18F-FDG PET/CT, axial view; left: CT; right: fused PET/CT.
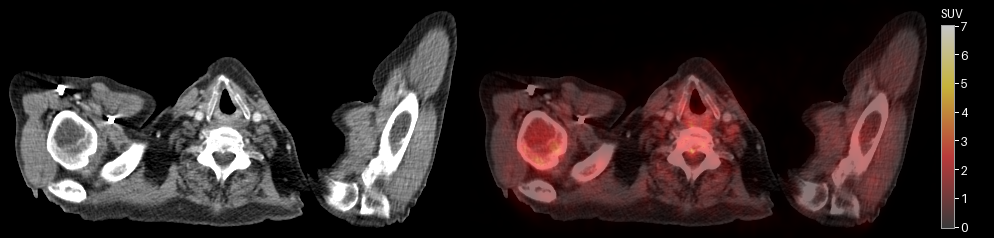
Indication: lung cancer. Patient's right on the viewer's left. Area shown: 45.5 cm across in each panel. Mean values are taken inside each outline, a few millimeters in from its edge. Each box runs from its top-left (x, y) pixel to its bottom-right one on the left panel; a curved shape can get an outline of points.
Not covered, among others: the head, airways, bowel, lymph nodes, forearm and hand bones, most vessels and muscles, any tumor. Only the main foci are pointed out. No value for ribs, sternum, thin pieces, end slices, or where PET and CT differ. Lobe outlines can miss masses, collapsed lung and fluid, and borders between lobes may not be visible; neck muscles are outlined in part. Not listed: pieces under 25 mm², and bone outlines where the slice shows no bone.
Level of the lower cervical spine.
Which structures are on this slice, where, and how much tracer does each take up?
On this slice:
Right lobe of the thyroid: (199, 104) to (204, 110)
Left paraspinal muscles (part): (226, 172) to (255, 202); mean SUV 1.0
Right paraspinal muscles (part): (183, 166) to (210, 197); mean SUV 0.9
Left clavicle: (328, 181) to (357, 209); mean SUV 0.5
Right clavicle: (99, 143) to (144, 180); mean SUV 1.5
Left humerus: (362, 92) to (418, 185); mean SUV 1.3
Right humerus: (47, 111) to (97, 169); mean SUV 2.2
Left scapula: (361, 186) to (388, 216); mean SUV 0.5
Right scapula: (50, 180) to (85, 202); mean SUV 1.0
Cervical vertebrae (parts of two levels): (211, 127) to (238, 136) and outline (210, 134) (223, 138) (239, 135) (251, 152) (259, 152) (262, 157) (250, 157) (249, 165) (239, 166) (220, 182) (209, 165) (199, 162) (199, 151) (186, 150) (197, 146); mean SUV 2.3